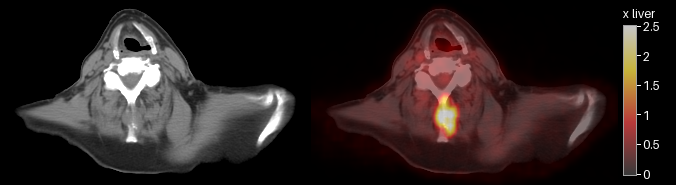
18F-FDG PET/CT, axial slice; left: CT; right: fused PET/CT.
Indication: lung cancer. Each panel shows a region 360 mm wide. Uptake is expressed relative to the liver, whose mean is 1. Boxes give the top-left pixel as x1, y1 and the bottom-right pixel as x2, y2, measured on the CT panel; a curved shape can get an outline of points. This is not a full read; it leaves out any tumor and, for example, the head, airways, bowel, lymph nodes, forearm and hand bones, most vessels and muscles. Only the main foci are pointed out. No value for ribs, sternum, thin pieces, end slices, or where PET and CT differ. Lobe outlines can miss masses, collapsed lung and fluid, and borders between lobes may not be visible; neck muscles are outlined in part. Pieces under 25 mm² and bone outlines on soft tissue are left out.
Level of the middle cervical spine.
Anatomy and uptake:
- Left deep back muscles (part): x1=140 y1=101 x2=163 y2=130; mean uptake 0.3 times the liver's
- Right deep back muscles (part): x1=98 y1=103 x2=121 y2=130; mean uptake 0.3 times the liver's
- Left clavicle: x1=264 y1=95 x2=271 y2=103
- Left scapula: x1=261 y1=123 x2=274 y2=138
- Vertebrae (parts of four levels): x1=104 y1=58 x2=158 y2=79 and outline 147,71 157,80 151,86 145,84 135,97 127,98 119,89 106,87 104,78 107,72 115,74 128,90 132,90 and x1=127 y1=97 x2=134 y2=102 and x1=127 y1=136 x2=135 y2=141; mean uptake 0.5 times the liver's
Focal uptake in the middle of the neck, near the midline, next to the left deep back muscles, at x1=124 y1=98 x2=145 y2=134: peak over 2.5 x liver, where the scale ends.